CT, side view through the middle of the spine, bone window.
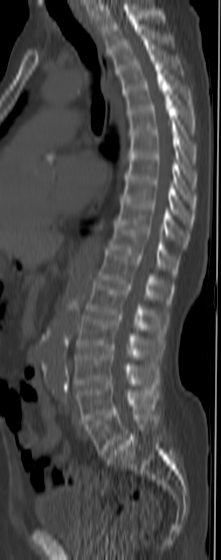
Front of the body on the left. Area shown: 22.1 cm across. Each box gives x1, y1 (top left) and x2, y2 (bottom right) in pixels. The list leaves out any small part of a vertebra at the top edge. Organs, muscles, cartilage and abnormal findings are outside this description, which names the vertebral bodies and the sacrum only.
Vertebral levels from the top down:
- C7: x1=85 y1=0 x2=101 y2=14 (only partly shown)
- T1: x1=95 y1=13 x2=113 y2=29
- T2: x1=105 y1=29 x2=123 y2=49
- T3: x1=113 y1=48 x2=135 y2=66
- T4: x1=119 y1=70 x2=145 y2=89
- T5: x1=125 y1=90 x2=151 y2=109
- T6: x1=130 y1=115 x2=156 y2=134
- T7: x1=131 y1=133 x2=158 y2=154
- T8: x1=129 y1=160 x2=158 y2=179
- T9: x1=124 y1=180 x2=157 y2=204
- T10: x1=118 y1=205 x2=153 y2=229
- T11: x1=111 y1=230 x2=146 y2=254
- T12: x1=101 y1=255 x2=135 y2=284
- L1: x1=88 y1=285 x2=126 y2=314
- L2: x1=78 y1=319 x2=117 y2=345
- L3: x1=75 y1=355 x2=111 y2=384
- L4: x1=77 y1=388 x2=115 y2=419
- L5: x1=88 y1=415 x2=122 y2=449
- Sacrum and coccyx: x1=108 y1=435 x2=186 y2=549